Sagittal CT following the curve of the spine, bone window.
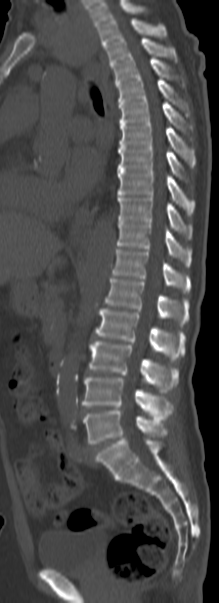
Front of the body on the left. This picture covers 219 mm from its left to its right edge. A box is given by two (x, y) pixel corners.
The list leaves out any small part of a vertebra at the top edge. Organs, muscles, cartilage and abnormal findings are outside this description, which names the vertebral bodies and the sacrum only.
The vertebral bodies shown are:
- T1: (90, 6)-(109, 22)
- T2: (100, 22)-(118, 41)
- T3: (107, 42)-(127, 60)
- T4: (113, 60)-(138, 80)
- T5: (119, 81)-(144, 101)
- T6: (122, 102)-(149, 122)
- T7: (122, 126)-(152, 146)
- T8: (120, 150)-(152, 170)
- T9: (120, 174)-(152, 194)
- T10: (120, 198)-(152, 221)
- T11: (119, 225)-(150, 245)
- T12: (114, 251)-(147, 275)
- L1: (107, 279)-(142, 308)
- L2: (98, 312)-(138, 338)
- L3: (90, 342)-(130, 371)
- L4: (84, 378)-(122, 404)
- L5: (85, 411)-(121, 443)
- Sacrum and coccyx: (95, 438)-(199, 578)